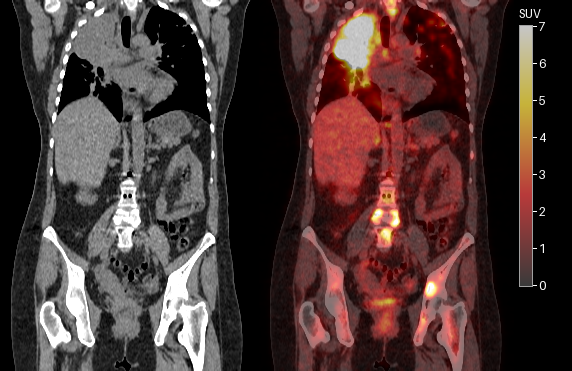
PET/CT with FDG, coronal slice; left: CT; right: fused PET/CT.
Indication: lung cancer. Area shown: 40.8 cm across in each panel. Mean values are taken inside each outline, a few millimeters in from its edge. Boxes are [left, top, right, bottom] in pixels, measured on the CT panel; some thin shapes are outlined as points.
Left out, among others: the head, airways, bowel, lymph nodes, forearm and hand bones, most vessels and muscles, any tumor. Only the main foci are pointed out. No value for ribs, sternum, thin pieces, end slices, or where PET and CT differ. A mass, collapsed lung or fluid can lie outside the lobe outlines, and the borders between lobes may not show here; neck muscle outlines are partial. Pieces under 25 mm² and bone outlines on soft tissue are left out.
The plane lies in the middle of the trunk.
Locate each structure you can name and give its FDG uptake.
| Structure | Location | Uptake |
|---|---|---|
| left adrenal gland | [147, 135, 158, 149] | - |
| right adrenal gland | [113, 133, 120, 149] | - |
| right kidney | [76, 191, 94, 203] | - |
| liver | [54, 97, 119, 188] | SUVmean about 2.4 |
| left lower lobe | [143, 71, 208, 121] | SUVmean about 0.6, well below the liver |
| right lower lobe | outline 79,62 81,62 80,68 85,71 83,80 88,95 71,100 58,111 63,84 65,86 70,82 76,83 74,78 68,78 65,75 78,77 81,74 and [92, 84, 121, 121] and [70, 60, 74, 65] | SUVmean about 1.2, below the liver |
| right middle lobe | [63, 77, 75, 85] | - |
| left upper lobe | [145, 7, 203, 78] | SUVmean about 1.0, below the liver |
| right upper lobe | [66, 60, 80, 76] | - |
| pancreas | [159, 135, 179, 147] | SUVmean about 1.9, below the liver |
| stomach | [148, 111, 191, 136] | SUVmean about 0.7, well below the liver |
| myocardium | [148, 77, 173, 102] | SUVmean about 1.0, below the liver |
| left atrium | [115, 66, 152, 93] | SUVmean about 1.2, below the liver |
| left ventricle | [153, 86, 158, 89] | - |
| aorta | [131, 109, 144, 183] and [132, 36, 148, 44] | SUVmean about 1.7, below the liver |
| left iliac artery | [139, 230, 153, 252] | - |
| left iliac vein | [131, 234, 142, 244] and [152, 255, 158, 265] | - |
| right iliac vein | [101, 230, 116, 258] | SUVmean about 1.2, below the liver |
| pulmonary artery | [112, 52, 130, 63] and [140, 47, 153, 57] | SUVmean about 1.3, below the liver |
| left gluteus medius | [202, 245, 215, 297] | SUVmean about 0.9 |
| right gluteus medius | [35, 238, 56, 303] | SUVmean about 0.8 |
| left gluteus minimus | [188, 257, 201, 299] | SUVmean about 0.8 |
| right gluteus minimus | [51, 260, 67, 301] | SUVmean about 0.7 |
| left iliopsoas | outline 150,225 154,225 161,230 168,247 169,262 178,255 189,251 198,242 200,242 199,246 191,258 172,273 167,273 149,243 148,229 | SUVmean about 0.7 |
| right psoas | [87, 208, 111, 256] | SUVmean about 0.7 |
| right iliopsoas | [63, 245, 86, 269] | SUVmean about 0.9 |
| left ilium, acetabulum and ischium | outline 206,232 213,236 214,241 206,246 191,264 185,281 187,297 173,302 173,308 177,311 175,318 170,320 162,337 162,342 157,346 154,337 162,316 162,304 168,277 192,258 202,243 | SUVmean about 1.8 away from the focus |
| right ilium, acetabulum and ischium | outline 47,227 51,227 55,232 55,237 61,245 65,256 73,264 81,268 83,272 83,293 89,329 94,339 92,346 86,346 81,342 77,331 76,317 66,306 68,268 56,245 43,235 | SUVmean about 1.6 |
| right clavicle | [87, 2, 93, 8] | - |
| left femur | [171, 298, 206, 370] | SUVmean about 1.5 |
| right femur | [40, 302, 69, 348] | SUVmean about 0.9 |
| left humerus | [201, 0, 220, 6] | SUVmean about 0.6 |
| right humerus | [45, 0, 59, 12] | SUVmean about 0.7 |
| vertebrae (parts of five levels) | [125, 0, 136, 8] and [123, 180, 132, 183] and [118, 187, 135, 205] and [113, 210, 139, 226] and [115, 227, 132, 246] | SUVmean about 3.3 outside the foci |
| right ribs | [94, 9, 102, 16] and [79, 21, 85, 25] and [71, 32, 76, 38] and [66, 43, 69, 51] and [63, 56, 67, 65] and [60, 71, 64, 78] and [57, 84, 61, 91] and [56, 97, 58, 106] and [51, 112, 55, 123] and [49, 139, 53, 145] and [49, 169, 51, 173] | - |
| left ribs | [159, 4, 167, 8] and [179, 13, 186, 20] and [190, 24, 195, 31] and [198, 39, 202, 48] and [203, 58, 205, 65] and [204, 73, 208, 81] and [206, 88, 209, 96] and [207, 103, 210, 111] and [210, 124, 213, 132] and [211, 150, 213, 158] | - |
An area of increased uptake lies in the chest, right of the midline, next to the right lower lobe, covering [73, 11, 122, 89]; peak over SUV 7, where the scale ends. A focus of increased uptake lies in the left hip bone, at [166, 281, 177, 295]; peak over SUV 7, where the scale ends. A focus of increased uptake lies at the edge of the spine, at [112, 210, 123, 220]; peak over SUV 7, where the scale ends. There is a focus of increased uptake in the spine (peak over SUV 7, where the scale ends), at [131, 210, 140, 226]. Focal uptake in the spine, at [121, 229, 132, 241]: peak SUV 6.4 in this picture. A focus of increased uptake lies in the lower neck or upper chest, near the midline, next to the spine, at [127, 6, 138, 16]; peak SUV 6.3 in this picture.
There is increased uptake at [118, 300, 134, 304] (peak SUV 5.0 in this picture).